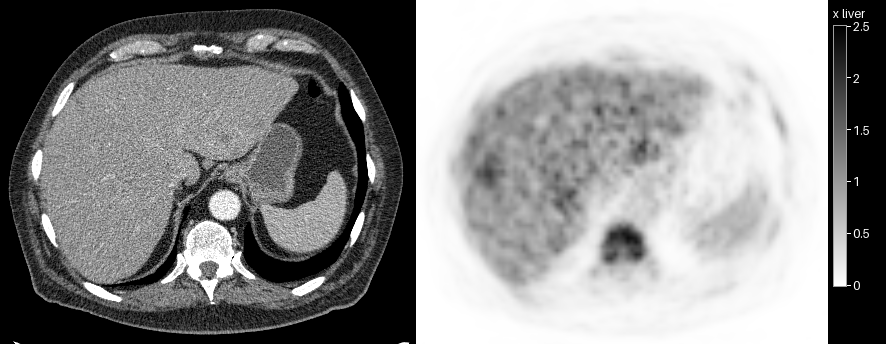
FDG PET/CT, axial slice; CT on the left, PET in inverted gray scale on the right.
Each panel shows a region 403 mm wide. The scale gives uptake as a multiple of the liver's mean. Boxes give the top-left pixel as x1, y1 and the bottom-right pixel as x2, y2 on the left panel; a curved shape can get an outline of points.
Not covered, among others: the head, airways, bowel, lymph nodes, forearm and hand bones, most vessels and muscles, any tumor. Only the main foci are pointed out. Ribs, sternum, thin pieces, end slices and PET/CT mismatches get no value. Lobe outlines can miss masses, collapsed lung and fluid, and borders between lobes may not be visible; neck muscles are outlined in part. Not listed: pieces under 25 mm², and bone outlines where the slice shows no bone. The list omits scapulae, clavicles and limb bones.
Lower chest and upper abdomen.
[{"structure": "liver", "location": "x1=41 y1=63 x2=297 y2=282", "uptake": "here 1.0 times the whole liver's mean"}, {"structure": "left lower lobe", "location": "outline 351,133 363,134 367,179 360,210 340,253 323,269 301,278 273,281 260,275 245,258 245,229 248,225 259,250 280,262 303,262 323,253 344,232 354,210 359,182 357,148", "uptake": "mean uptake 0.1 times the liver's"}, {"structure": "right lower lobe", "location": "outline 173,248 175,248 175,256 172,264 163,275 152,282 133,282 155,273 157,268 164,264"}, {"structure": "left upper lobe", "location": "x1=339 y1=85 x2=363 y2=135"}, {"structure": "spleen", "location": "x1=260 y1=171 x2=346 y2=252", "uptake": "mean uptake 0.6 times the liver's"}, {"structure": "stomach", "location": "x1=234 y1=123 x2=301 y2=202", "uptake": "mean uptake 0.3 times the liver's"}, {"structure": "aorta", "location": "x1=208 y1=189 x2=239 y2=219", "uptake": "mean uptake 0.5 times the liver's"}, {"structure": "inferior vena cava", "location": "x1=170 y1=169 x2=187 y2=187"}, {"structure": "left deep back muscles", "location": "x1=216 y1=282 x2=278 y2=305", "uptake": "mean uptake 0.2 times the liver's"}, {"structure": "right deep back muscles", "location": "x1=142 y1=280 x2=204 y2=307", "uptake": "mean uptake 0.2 times the liver's"}, {"structure": "vertebrae (parts of two levels)", "location": "x1=184 y1=222 x2=233 y2=275 and x1=191 y1=274 x2=216 y2=298", "uptake": "mean uptake 1.7 times the liver's"}, {"structure": "right ribs", "location": "x1=53 y1=85 x2=72 y2=115 and x1=33 y1=151 x2=41 y2=179 and x1=42 y1=216 x2=56 y2=245 and x1=160 y1=255 x2=185 y2=283 and x1=87 y1=283 x2=121 y2=301"}, {"structure": "left ribs", "location": "x1=351 y1=91 x2=364 y2=121 and x1=367 y1=156 x2=373 y2=182 and x1=350 y1=213 x2=363 y2=245 and x1=232 y1=253 x2=255 y2=279 and x1=291 y1=277 x2=321 y2=295"}]